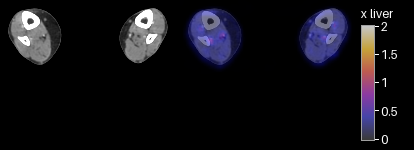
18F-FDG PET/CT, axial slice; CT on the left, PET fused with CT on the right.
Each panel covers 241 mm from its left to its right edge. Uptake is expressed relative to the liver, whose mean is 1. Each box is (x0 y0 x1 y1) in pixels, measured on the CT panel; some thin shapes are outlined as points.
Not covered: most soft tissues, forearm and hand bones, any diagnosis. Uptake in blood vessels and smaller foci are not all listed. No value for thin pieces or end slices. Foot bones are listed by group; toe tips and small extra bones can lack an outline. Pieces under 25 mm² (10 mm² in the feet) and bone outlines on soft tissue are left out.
The slice passes through the lower legs.
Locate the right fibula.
At (18 36 29 45).
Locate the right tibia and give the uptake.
At (22 11 39 29); about 0.1 x liver.
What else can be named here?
Left fibula: (146 33 156 43)
Left tibia: (135 9 152 28); about 0.1 x liver